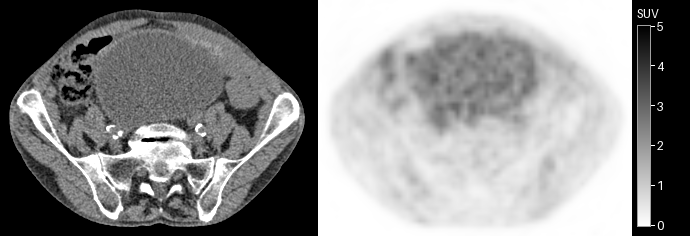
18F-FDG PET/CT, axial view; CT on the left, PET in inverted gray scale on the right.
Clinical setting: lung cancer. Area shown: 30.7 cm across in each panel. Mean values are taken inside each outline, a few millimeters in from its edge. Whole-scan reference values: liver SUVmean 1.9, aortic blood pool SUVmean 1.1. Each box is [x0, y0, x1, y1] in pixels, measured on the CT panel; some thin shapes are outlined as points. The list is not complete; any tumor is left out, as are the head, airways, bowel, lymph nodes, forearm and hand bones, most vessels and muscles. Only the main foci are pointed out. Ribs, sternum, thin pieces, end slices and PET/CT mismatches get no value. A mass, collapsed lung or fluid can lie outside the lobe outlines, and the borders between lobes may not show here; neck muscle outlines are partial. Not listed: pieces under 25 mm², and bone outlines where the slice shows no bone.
The slice passes through the pelvis.
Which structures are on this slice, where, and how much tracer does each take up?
[{"structure": "left iliac artery", "location": "[195, 124, 206, 136]"}, {"structure": "right iliac artery", "location": "[107, 124, 120, 137]"}, {"structure": "left iliac vein", "location": "[190, 133, 204, 148]"}, {"structure": "right iliac vein", "location": "[107, 135, 115, 143]"}, {"structure": "left deep back muscles", "location": "[167, 197, 192, 219]", "uptake": "SUVmean 0.5"}, {"structure": "right deep back muscles", "location": "[125, 197, 155, 219]", "uptake": "SUVmean 0.5"}, {"structure": "left gluteus maximus", "location": "[221, 187, 248, 214]", "uptake": "SUVmean 0.9"}, {"structure": "right gluteus maximus", "location": "[58, 180, 95, 216]", "uptake": "SUVmean 0.8"}, {"structure": "left gluteus medius", "location": "outline 290,127 295,131 289,145 254,180 229,191 227,186 238,170", "uptake": "SUVmean 0.7"}, {"structure": "right gluteus medius", "location": "outline 19,129 27,130 51,147 68,166 83,175 89,188 86,191 76,188 33,156 19,140", "uptake": "SUVmean 0.6"}, {"structure": "right gluteus minimus", "location": "[28, 123, 46, 140]"}, {"structure": "left iliacus", "location": "outline 267,104 268,119 260,139 235,156 227,156 225,150 232,142 233,132 239,127 251,130", "uptake": "SUVmean 0.7"}, {"structure": "left psoas", "location": "[204, 107, 232, 143]", "uptake": "SUVmean 0.9"}, {"structure": "right iliopsoas", "location": "[47, 104, 104, 151]", "uptake": "SUVmean 0.7"}, {"structure": "left ilium", "location": "outline 281,92 291,93 297,101 297,119 229,175 211,219 208,222 199,219 198,200 215,176 216,161 219,158 238,160 256,145 266,128 275,98", "uptake": "SUVmean 0.8"}, {"structure": "right ilium", "location": "outline 30,89 37,89 40,93 47,116 64,148 73,157 96,153 98,157 100,153 98,160 104,179 120,197 121,209 115,219 102,213 92,186 81,170 45,136 30,115 22,111 18,98", "uptake": "SUVmean 0.9"}, {"structure": "sacrum", "location": "[99, 140, 214, 193] and [141, 183, 152, 196] and [167, 186, 180, 196]", "uptake": "SUVmean 0.7"}, {"structure": "vertebra", "location": "[138, 123, 184, 137]"}]